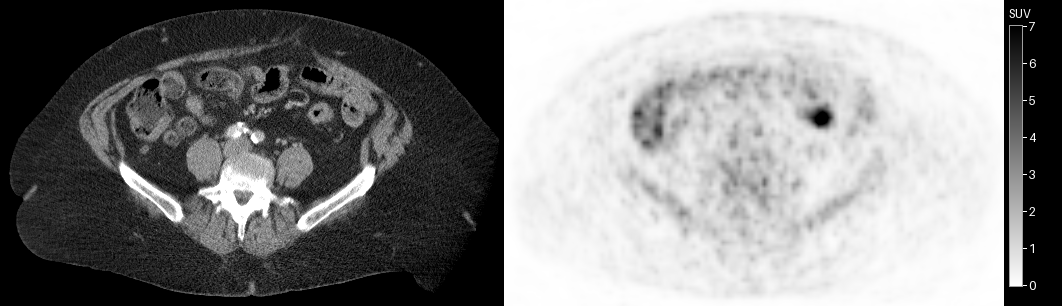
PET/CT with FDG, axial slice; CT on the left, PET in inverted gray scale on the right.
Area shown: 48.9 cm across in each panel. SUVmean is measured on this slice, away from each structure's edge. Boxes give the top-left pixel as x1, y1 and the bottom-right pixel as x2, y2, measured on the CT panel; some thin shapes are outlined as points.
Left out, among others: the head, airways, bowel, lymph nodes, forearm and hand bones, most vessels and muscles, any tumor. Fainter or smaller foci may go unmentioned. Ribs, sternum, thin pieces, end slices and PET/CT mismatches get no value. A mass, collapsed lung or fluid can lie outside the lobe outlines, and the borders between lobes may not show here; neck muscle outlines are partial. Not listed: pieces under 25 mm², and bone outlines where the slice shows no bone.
Lower abdomen, at the iliac crests.
Structures:
- Left common iliac artery: x1=251 y1=131 x2=264 y2=143
- Right common iliac artery: x1=225 y1=122 x2=247 y2=138
- Left common iliac vein: x1=242 y1=142 x2=247 y2=147
- Right common iliac vein: x1=223 y1=141 x2=241 y2=157
- Left deep back muscles: x1=248 y1=215 x2=293 y2=254; SUVmean about 1.1
- Right deep back muscles: x1=188 y1=207 x2=235 y2=251; SUVmean about 1.1
- Left gluteus medius: x1=329 y1=199 x2=365 y2=223
- Right gluteus medius: x1=123 y1=188 x2=159 y2=218
- Left psoas: x1=277 y1=147 x2=310 y2=184; SUVmean about 0.9
- Right psoas: x1=188 y1=139 x2=221 y2=178; SUVmean about 1.3
- Left ilium: outline 366,164 375,167 375,177 364,194 329,212 307,231 300,231 296,224 299,219 350,184; SUVmean about 1.8
- Right ilium: outline 122,159 152,187 178,202 181,221 172,221 150,198 126,183 119,169; SUVmean about 1.9
- Vertebra: outline 226,167 243,176 265,179 264,186 272,195 293,199 295,203 269,201 267,206 252,209 240,237 239,222 223,207 222,201 219,198 212,201 200,194 200,190 220,183; SUVmean about 2.3
There is increased uptake outside the named organs at x1=306 y1=109 x2=327 y2=126, x1=151 y1=126 x2=156 y2=135 and x1=131 y1=111 x2=136 y2=116 (highest among them: peak over SUV 7, where the scale ends).